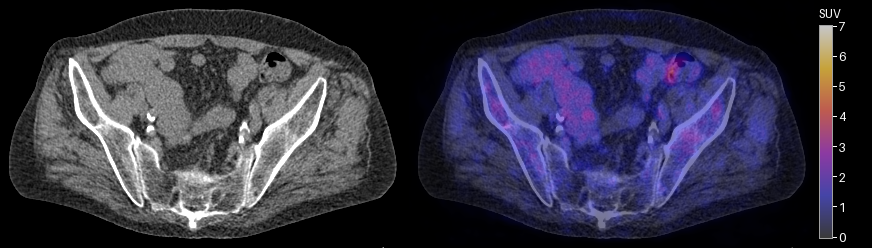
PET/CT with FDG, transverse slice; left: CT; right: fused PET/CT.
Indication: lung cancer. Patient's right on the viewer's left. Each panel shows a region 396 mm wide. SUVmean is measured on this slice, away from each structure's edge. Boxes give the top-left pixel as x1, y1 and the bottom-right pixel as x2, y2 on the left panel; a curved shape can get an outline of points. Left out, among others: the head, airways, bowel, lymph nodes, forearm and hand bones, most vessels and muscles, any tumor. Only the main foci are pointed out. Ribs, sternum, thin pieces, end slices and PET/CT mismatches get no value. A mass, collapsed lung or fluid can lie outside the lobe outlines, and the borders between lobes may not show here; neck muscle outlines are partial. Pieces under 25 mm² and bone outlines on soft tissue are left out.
The slice passes through the pelvis.
Left iliac artery at x1=248 y1=100 x2=258 y2=113. The right iliac artery is at x1=147 y1=108 x2=156 y2=119. The left iliac vein is at x1=248 y1=113 x2=261 y2=133. Right iliac vein at x1=141 y1=103 x2=147 y2=116. The right paraspinal muscles are at x1=159 y1=210 x2=184 y2=222. Left gluteus maximus outline 341,173 355,174 357,182 341,192 294,202 267,218 251,219 251,214 262,203 291,183: mean SUV 0.6. Right gluteus maximus x1=47 y1=163 x2=133 y2=215: mean SUV 0.5. Left gluteus medius, x1=287 y1=91 x2=364 y2=175, mean SUV 0.9. Right gluteus medius, x1=36 y1=86 x2=107 y2=170, mean SUV 0.8. Left gluteus minimus, outline 336,86 343,95 329,132 307,149 299,150 299,145 321,124 328,96, mean SUV 0.7. Right gluteus minimus outline 60,74 66,77 76,115 92,131 96,142 76,132 60,110 56,92: mean SUV 0.7. The left iliopsoas muscle is at outline 316,63 323,65 324,72 280,115 267,118 257,104 259,91 265,86 287,88, mean SUV 0.9. The right iliopsoas muscle is at x1=85 y1=68 x2=143 y2=122, mean SUV 1.0. The left iliac bone is at outline 319,77 326,80 326,95 317,125 284,160 263,195 250,205 247,188 248,174 254,164 254,146 261,141 265,128 289,111, mean SUV 1.5. Right iliac bone outline 70,59 75,60 83,71 99,107 111,119 132,131 135,139 132,153 141,180 141,205 125,192 104,145 77,115 68,68: mean SUV 1.5. Sacrum x1=134 y1=140 x2=253 y2=227: mean SUV 0.9.